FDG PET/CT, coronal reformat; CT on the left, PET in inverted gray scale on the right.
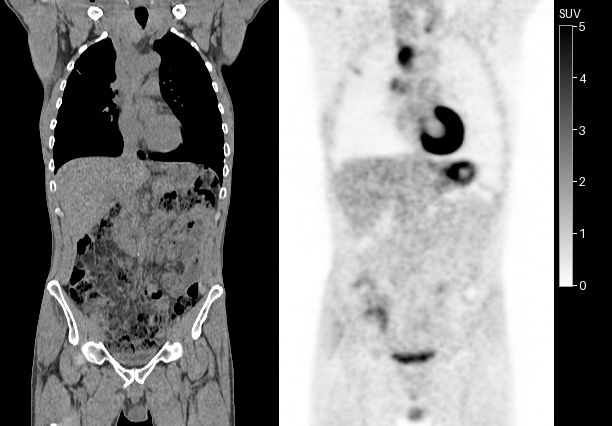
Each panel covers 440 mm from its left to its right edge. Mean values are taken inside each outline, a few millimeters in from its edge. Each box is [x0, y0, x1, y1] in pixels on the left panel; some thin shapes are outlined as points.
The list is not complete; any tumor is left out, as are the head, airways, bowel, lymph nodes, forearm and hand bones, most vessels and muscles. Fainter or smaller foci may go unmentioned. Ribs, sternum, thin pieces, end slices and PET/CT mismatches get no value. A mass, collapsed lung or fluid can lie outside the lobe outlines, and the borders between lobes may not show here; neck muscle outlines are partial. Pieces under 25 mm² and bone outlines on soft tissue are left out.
The plane lies in the middle of the trunk.
Outlined structures:
- Urinary bladder: [112, 349, 155, 363]; peak above SUV 5, the top of the scale
- Liver: [57, 158, 148, 241] and [153, 163, 170, 170]; SUVmean 1.6
- Left lower lobe: outline 212,124 221,124 223,137 221,179 216,171 204,162 184,159 183,157 182,159 152,159 149,157 175,154 183,147 195,129 211,126; SUVmean 0.3
- Right lower lobe: [54, 113, 122, 170]; SUVmean 0.2
- Right middle lobe: [59, 99, 117, 132]; SUVmean 0.3
- Left upper lobe: [153, 32, 220, 140]; SUVmean 0.4
- Right upper lobe: [62, 39, 115, 102]; SUVmean 0.4
- Pancreas: [155, 180, 167, 194] and [130, 214, 136, 228]; SUVmean 2.2
- Stomach: [165, 161, 198, 189]; SUVmean 4.0
- Left thyroid lobe: [145, 8, 154, 33] and [139, 26, 142, 33]; SUVmean 1.9
- Right thyroid lobe: [124, 9, 138, 33]; SUVmean 1.8
- Myocardium: outline 162,113 176,116 182,129 183,142 172,151 155,151 146,144 146,141 148,141 156,146 170,146 177,142 177,131 173,122 160,115; above SUV 5, the top of the scale
- Left atrium: [146, 122, 153, 136]
- Right atrium: [118, 109, 141, 144]; SUVmean 1.3
- Left ventricle: [148, 116, 176, 145]; above SUV 5, the top of the scale
- Aorta: [130, 54, 159, 115] and [137, 227, 145, 260]; SUVmean 1.3
- Left external iliac artery: [167, 327, 171, 331]
- Right external iliac artery: [99, 327, 103, 331]
- Left external iliac or femoral vein: [165, 330, 171, 341]
- Right external iliac or femoral vein: [99, 332, 103, 341]
- Inferior vena cava: [120, 141, 137, 164] and [120, 191, 131, 220]; SUVmean 1.2
- Pulmonary artery: [140, 77, 159, 95]; SUVmean 1.4
- Left gluteus medius: [213, 317, 223, 337]; SUVmean 0.8
- Right gluteus medius: [37, 308, 53, 350]; SUVmean 0.7
- Left gluteus minimus: [204, 304, 218, 342]; SUVmean 0.9
- Right gluteus minimus: [52, 298, 65, 342]; SUVmean 1.2
- Left iliopsoas: [172, 297, 204, 378]; SUVmean 0.7
- Right iliopsoas: [67, 300, 97, 341] and [61, 366, 79, 384]; SUVmean 0.9
- Left hip bone: outline 166,342 169,345 176,342 179,343 179,356 169,361 159,359 150,372 145,375 142,384 139,384 135,380 135,370 145,366; SUVmean 1.0
- Left ilium: outline 213,285 220,285 222,292 220,296 215,297 209,304 206,316 200,325 197,339 193,339 191,328 195,319 198,318 198,313 205,305 205,300; SUVmean 1.0
- Right hip bone: outline 87,342 101,342 108,354 122,368 133,372 133,380 127,386 124,386 124,379 116,372 110,361 102,361 101,363 89,361 82,348; SUVmean 0.9
- Right ilium: outline 51,280 58,281 63,299 72,313 77,332 75,344 69,341 70,328 63,308 59,300 52,296 47,288; SUVmean 1.0
- Left clavicle: [173, 4, 184, 18]; SUVmean 0.8
- Right clavicle: [88, 6, 101, 20]; SUVmean 0.8
- Right femur: [51, 422, 56, 425]
- Right ribs: [95, 32, 106, 42] and [79, 45, 86, 53] and [67, 62, 72, 70] and [60, 81, 65, 89] and [57, 99, 61, 108] and [50, 120, 56, 128] and [49, 137, 54, 147] and [49, 160, 54, 170] and [50, 180, 54, 190] and [55, 208, 58, 211]
- Left ribs: [170, 28, 182, 37] and [191, 43, 197, 50] and [205, 62, 211, 70] and [212, 83, 216, 91] and [218, 103, 223, 113] and [222, 124, 226, 132] and [224, 143, 228, 155] and [223, 165, 227, 175] and [219, 188, 225, 198]
Increased uptake in or close to the urinary bladder lies at [118, 355, 147, 361]; peak above SUV 5, the top of the scale.
There is a focus of increased uptake in the chest, right of the midline (peak above SUV 5, the top of the scale), at [118, 41, 135, 68]. There is a focus of increased uptake in the chest, right of the midline, next to the right upper lobe (peak SUV 3.5 in this picture), at [112, 79, 125, 91].